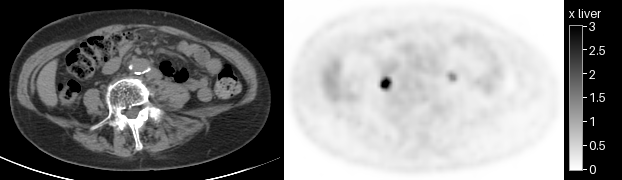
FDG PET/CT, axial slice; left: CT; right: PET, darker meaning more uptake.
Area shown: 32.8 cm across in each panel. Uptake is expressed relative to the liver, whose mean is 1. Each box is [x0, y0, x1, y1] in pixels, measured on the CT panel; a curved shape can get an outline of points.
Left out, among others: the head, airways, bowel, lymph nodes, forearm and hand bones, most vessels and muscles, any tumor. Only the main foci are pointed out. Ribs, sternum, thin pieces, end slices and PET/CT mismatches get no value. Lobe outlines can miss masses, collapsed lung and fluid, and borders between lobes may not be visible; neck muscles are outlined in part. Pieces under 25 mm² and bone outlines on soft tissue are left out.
The slice passes through the abdomen.
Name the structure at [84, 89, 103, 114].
Right psoas muscle, about 0.3 x liver.
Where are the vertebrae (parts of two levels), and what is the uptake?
Outline 124,79 139,81 147,91 147,101 121,109 119,112 121,115 132,120 142,110 152,108 158,110 149,109 146,113 146,119 138,127 138,138 141,144 141,148 138,150 136,149 133,131 127,122 124,122 121,128 117,125 114,126 106,123 92,129 93,126 101,122 109,114 107,102 109,88 and [150, 110, 159, 120]; about 0.6 x liver.
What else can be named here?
Right paraspinal muscles: [75, 130, 133, 156]; about 0.3 x liver
Liver: [36, 60, 57, 105]; here 0.9 times the whole liver's mean
Left psoas muscle: [158, 81, 187, 107]; about 0.3 x liver
Aorta: [131, 59, 148, 73]
Left paraspinal muscles: [143, 119, 197, 151]; about 0.3 x liver
There is also increased uptake at [97, 78, 106, 88] (peak above the display maximum of 3 x liver).